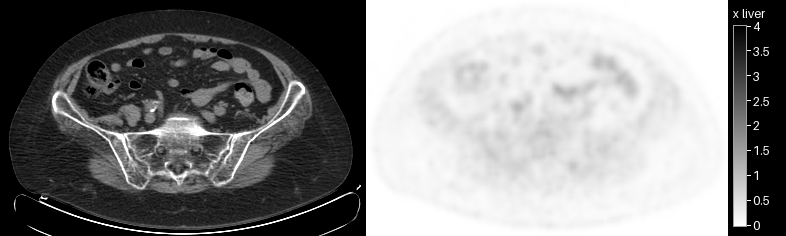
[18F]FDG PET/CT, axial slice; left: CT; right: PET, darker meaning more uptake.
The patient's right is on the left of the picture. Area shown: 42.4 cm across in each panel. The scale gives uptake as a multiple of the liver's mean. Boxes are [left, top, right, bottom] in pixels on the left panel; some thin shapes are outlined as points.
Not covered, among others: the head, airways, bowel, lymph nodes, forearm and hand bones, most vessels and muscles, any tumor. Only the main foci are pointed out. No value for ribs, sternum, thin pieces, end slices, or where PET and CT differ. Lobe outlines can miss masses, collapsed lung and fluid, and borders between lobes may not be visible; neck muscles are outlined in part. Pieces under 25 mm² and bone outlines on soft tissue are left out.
Pelvis.
Outlined structures:
- Left iliac artery: [213, 106, 225, 115]
- Right iliac artery: [145, 100, 158, 111]
- Left iliac vein: [202, 111, 215, 122]
- Right iliac vein: [144, 113, 154, 122]
- Left paraspinal muscles: [184, 178, 207, 192]; about 0.4 x liver
- Right paraspinal muscles: [150, 178, 174, 192]; about 0.4 x liver
- Left gluteus maximus: [234, 158, 272, 186]; about 0.3 x liver
- Right gluteus maximus: [88, 157, 126, 189]; about 0.3 x liver
- Left gluteus medius: outline 302,101 306,102 308,111 299,133 282,146 243,165 250,147 282,123; about 0.3 x liver
- Right gluteus medius: outline 57,116 68,119 104,143 113,154 117,165 113,166 90,148 65,134 56,123; about 0.4 x liver
- Left iliopsoas muscle: outline 283,94 277,113 262,125 255,126 257,118 235,116 237,112 245,111 260,118
- Right iliopsoas muscle: [90, 105, 140, 127]; about 0.4 x liver
- Left iliac bone: outline 293,81 299,82 304,88 297,103 285,117 248,144 232,178 224,184 215,185 212,181 213,174 229,153 232,135 256,130 269,122 280,110; about 0.5 x liver
- Right iliac bone: outline 57,91 64,93 79,114 92,125 124,134 127,151 141,173 141,181 145,183 143,188 139,189 127,182 120,163 105,138 55,112 52,99; about 0.6 x liver
- Sacrum: [125, 118, 231, 184]; about 0.6 x liver